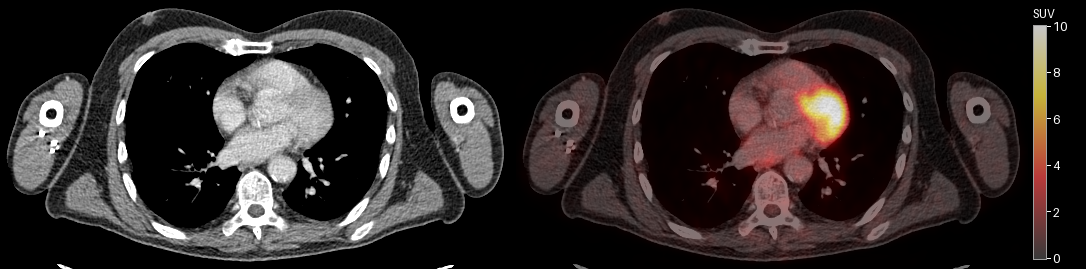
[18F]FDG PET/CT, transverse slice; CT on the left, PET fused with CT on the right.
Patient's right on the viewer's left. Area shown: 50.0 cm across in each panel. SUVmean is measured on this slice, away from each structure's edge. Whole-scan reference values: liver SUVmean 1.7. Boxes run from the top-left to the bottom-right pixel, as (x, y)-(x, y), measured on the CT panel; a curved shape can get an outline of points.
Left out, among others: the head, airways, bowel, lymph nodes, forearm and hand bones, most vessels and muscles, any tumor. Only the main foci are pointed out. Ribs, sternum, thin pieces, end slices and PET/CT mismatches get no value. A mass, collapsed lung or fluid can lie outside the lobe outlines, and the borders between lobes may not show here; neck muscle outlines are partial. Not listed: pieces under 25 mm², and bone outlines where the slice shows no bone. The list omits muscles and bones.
The slice passes through the chest.
[{"structure": "left lower lobe", "location": "(283, 129)-(382, 219)", "uptake": "SUVmean 0.5, well below the liver"}, {"structure": "right lower lobe", "location": "(126, 94)-(239, 227)", "uptake": "SUVmean 0.3, well below the liver"}, {"structure": "right middle lobe", "location": "(126, 43)-(254, 138)", "uptake": "SUVmean 0.2, well below the liver"}, {"structure": "left upper lobe", "location": "(278, 45)-(385, 144)", "uptake": "SUVmean 0.2, well below the liver"}, {"structure": "myocardium", "location": "(281, 85)-(334, 141)", "uptake": "SUVmean 6.5, well above the liver"}, {"structure": "left atrium", "location": "(229, 120)-(297, 159)", "uptake": "SUVmean 1.6, similar to the liver"}, {"structure": "right atrium", "location": "(211, 79)-(247, 130)", "uptake": "SUVmean 1.1, below the liver"}, {"structure": "left ventricle", "location": "(277, 100)-(322, 131)", "uptake": "SUVmean 6.1, well above the liver"}, {"structure": "right ventricle", "location": "(241, 60)-(310, 95)", "uptake": "SUVmean 1.6, similar to the liver"}, {"structure": "aorta", "location": "(252, 92)-(277, 122) and (268, 156)-(296, 182)", "uptake": "SUVmean 1.3, below the liver"}]